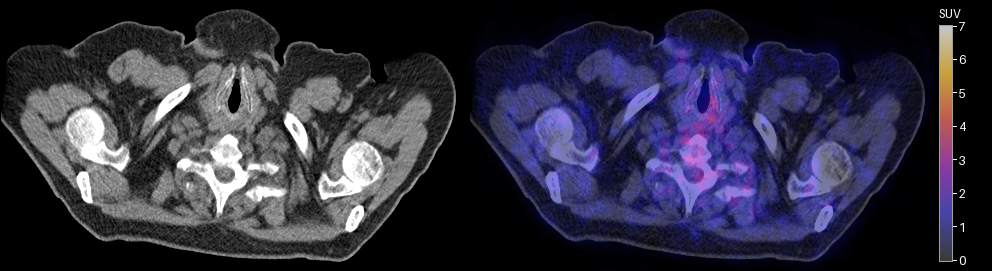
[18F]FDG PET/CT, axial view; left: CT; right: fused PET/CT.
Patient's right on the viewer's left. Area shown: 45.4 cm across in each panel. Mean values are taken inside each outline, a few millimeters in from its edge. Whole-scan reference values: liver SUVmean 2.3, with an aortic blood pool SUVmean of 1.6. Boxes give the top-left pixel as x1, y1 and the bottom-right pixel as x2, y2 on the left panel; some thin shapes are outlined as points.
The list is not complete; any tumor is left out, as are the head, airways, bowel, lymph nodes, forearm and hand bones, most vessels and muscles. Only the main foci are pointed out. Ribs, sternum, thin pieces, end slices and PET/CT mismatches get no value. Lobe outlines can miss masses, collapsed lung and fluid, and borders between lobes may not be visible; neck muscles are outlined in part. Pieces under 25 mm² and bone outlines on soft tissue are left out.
The slice passes through the thoracic inlet.
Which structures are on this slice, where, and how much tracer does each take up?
Outlined structures:
Left lobe of the thyroid: x1=252 y1=98 x2=258 y2=113
Right lobe of the thyroid: x1=207 y1=96 x2=215 y2=114
Left paraspinal muscles: x1=226 y1=192 x2=253 y2=222; mean SUV 1.3
Right paraspinal muscles: x1=188 y1=180 x2=213 y2=214; mean SUV 1.1
Left clavicle: x1=286 y1=114 x2=307 y2=156; mean SUV 0.7
Right clavicle: outline 186,85 189,86 186,94 152,125 154,113 160,103 169,94; mean SUV 1.4
Left humerus: x1=342 y1=141 x2=384 y2=188; mean SUV 0.5
Right humerus: x1=66 y1=107 x2=105 y2=151; mean SUV 1.1
Left scapula: x1=319 y1=173 x2=361 y2=198 and x1=346 y1=205 x2=364 y2=230; mean SUV 1.3
Right scapula: x1=80 y1=141 x2=128 y2=169 and x1=76 y1=172 x2=91 y2=201; mean SUV 1.1
Vertebrae (parts of three levels): x1=211 y1=138 x2=242 y2=162 and outline 191,161 208,164 214,177 223,184 230,183 235,177 231,164 239,164 250,176 228,194 222,211 218,213 217,197 209,181 196,171 184,170 and x1=248 y1=189 x2=260 y2=200; mean SUV 1.9
Right rib: x1=178 y1=159 x2=190 y2=168
Left ribs: x1=250 y1=163 x2=277 y2=173 and x1=257 y1=187 x2=285 y2=196